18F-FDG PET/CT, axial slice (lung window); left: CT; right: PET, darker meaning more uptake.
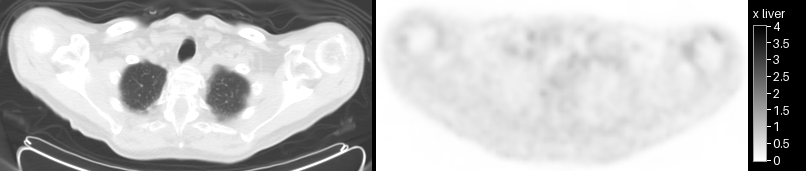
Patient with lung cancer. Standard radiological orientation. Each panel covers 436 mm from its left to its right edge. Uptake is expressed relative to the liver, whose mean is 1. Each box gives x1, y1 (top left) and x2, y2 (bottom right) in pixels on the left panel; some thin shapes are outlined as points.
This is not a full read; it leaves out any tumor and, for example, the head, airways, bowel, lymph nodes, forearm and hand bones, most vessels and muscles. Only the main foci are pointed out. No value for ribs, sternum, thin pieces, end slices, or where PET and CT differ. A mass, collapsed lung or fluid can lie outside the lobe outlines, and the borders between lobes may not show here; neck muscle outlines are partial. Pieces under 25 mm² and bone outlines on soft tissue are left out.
Lower neck and top of the chest.
Anatomy and uptake:
- Upper lobe of the left lung: x1=205 y1=64 x2=250 y2=122; about 0.3 x liver
- Upper lobe of the right lung: x1=118 y1=59 x2=166 y2=114; about 0.3 x liver
- Left lobe of the thyroid: x1=195 y1=30 x2=202 y2=36
- Left paraspinal muscles: x1=185 y1=126 x2=204 y2=144; about 0.5 x liver
- Right paraspinal muscles: x1=153 y1=119 x2=175 y2=143; about 0.5 x liver
- Left clavicle: x1=241 y1=29 x2=263 y2=42
- Right clavicle: x1=108 y1=22 x2=133 y2=35
- Left humerus: x1=314 y1=35 x2=346 y2=72; about 0.2 x liver
- Right humerus: x1=31 y1=27 x2=54 y2=52; about 0.1 x liver
- Left scapula: outline 295,45 302,45 302,56 312,61 320,71 318,76 310,75 299,81 312,92 283,109 262,125 250,140 246,140 243,135 248,135 270,118 282,104 282,84 287,80 285,65 288,52; about 0.3 x liver
- Right scapula: outline 76,34 86,41 88,49 84,67 90,79 84,85 85,91 98,108 121,126 116,133 80,93 57,77 70,67 54,60 53,54 59,47 68,46; about 0.4 x liver
- Vertebrae (parts of four levels): x1=176 y1=65 x2=199 y2=77 and x1=167 y1=74 x2=197 y2=94 and outline 170,96 175,97 170,109 171,115 181,125 190,112 188,98 193,98 199,108 197,115 182,125 180,133 165,115 and x1=150 y1=123 x2=159 y2=130 and x1=195 y1=123 x2=208 y2=132; about 0.8 x liver
- Right ribs: x1=126 y1=56 x2=138 y2=63 and x1=111 y1=72 x2=119 y2=84 and x1=159 y1=91 x2=167 y2=103 and x1=113 y1=100 x2=122 y2=111
- Left ribs: x1=235 y1=64 x2=248 y2=73 and x1=199 y1=77 x2=203 y2=87 and x1=251 y1=84 x2=260 y2=94 and x1=196 y1=95 x2=207 y2=109 and x1=242 y1=108 x2=252 y2=117 and x1=211 y1=123 x2=234 y2=132